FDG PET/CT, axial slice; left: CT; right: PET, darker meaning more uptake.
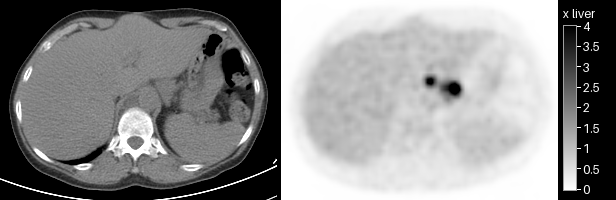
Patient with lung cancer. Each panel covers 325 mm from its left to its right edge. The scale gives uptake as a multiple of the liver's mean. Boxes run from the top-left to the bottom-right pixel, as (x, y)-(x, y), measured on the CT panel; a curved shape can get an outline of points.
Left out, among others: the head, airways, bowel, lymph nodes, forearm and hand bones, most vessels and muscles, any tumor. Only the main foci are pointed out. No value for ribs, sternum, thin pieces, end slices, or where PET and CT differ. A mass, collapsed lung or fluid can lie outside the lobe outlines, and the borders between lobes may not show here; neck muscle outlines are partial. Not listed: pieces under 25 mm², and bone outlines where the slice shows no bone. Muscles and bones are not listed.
Abdominal level.
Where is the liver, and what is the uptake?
At (23, 15)-(212, 159); mean uptake on this slice 1.0 times the whole liver's mean.
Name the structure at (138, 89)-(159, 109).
Aorta, about 1.0 x liver.
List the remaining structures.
Lower lobe of the right lung: (74, 148)-(100, 163)
Stomach with its contents: (182, 33)-(224, 111); about 0.7 x liver; within 1 cm of its outline or inside it: peak above the display maximum of 4 x liver
IVC: (115, 88)-(126, 95)
Spleen: (165, 114)-(244, 161); about 0.9 x liver
There is also increased uptake at (158, 80)-(176, 98) and (143, 76)-(156, 87) (highest among them: peak above the display maximum of 4 x liver).